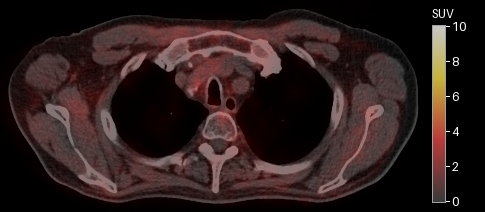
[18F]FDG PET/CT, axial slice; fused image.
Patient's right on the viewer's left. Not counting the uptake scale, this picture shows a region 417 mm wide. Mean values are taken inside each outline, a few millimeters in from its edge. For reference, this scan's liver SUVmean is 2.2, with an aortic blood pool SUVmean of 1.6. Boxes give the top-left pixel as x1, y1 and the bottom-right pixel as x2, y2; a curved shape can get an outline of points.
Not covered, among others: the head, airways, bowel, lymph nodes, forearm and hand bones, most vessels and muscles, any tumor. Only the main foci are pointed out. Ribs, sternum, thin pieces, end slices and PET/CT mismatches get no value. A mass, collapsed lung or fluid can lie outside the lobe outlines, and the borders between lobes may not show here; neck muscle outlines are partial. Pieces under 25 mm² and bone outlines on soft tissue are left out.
The slice passes through the chest.
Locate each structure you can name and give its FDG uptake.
The left upper lobe is at x1=237 y1=55 x2=331 y2=163, SUVmean 0.2, well below the liver. Right upper lobe x1=114 y1=66 x2=207 y2=156: SUVmean 0.2, well below the liver. The left deep back muscles are at x1=223 y1=161 x2=254 y2=183, SUVmean 0.8. The right deep back muscles are at x1=178 y1=160 x2=210 y2=182, SUVmean 0.5. The left scapula is at outline 378,104 383,109 382,113 369,122 361,148 343,171 344,182 320,192 319,188 334,179 358,149 365,131 366,111 370,106, SUVmean 1.2. Right scapula outline 48,104 67,110 73,143 94,169 115,184 115,191 79,176 85,170 84,164 72,148 64,124 48,113: SUVmean 0.6. The sternum is at x1=184 y1=30 x2=255 y2=58. Vertebrae (parts of two levels) x1=203 y1=112 x2=236 y2=140 and x1=200 y1=144 x2=211 y2=149 and x1=226 y1=146 x2=236 y2=151 and outline 200,147 211,150 214,155 236,150 236,154 226,159 220,166 217,191 212,189 214,175 211,161 200,151 and x1=185 y1=157 x2=196 y2=162: SUVmean 1.0. Right ribs: x1=155 y1=38 x2=186 y2=71 and x1=121 y1=55 x2=145 y2=77 and x1=103 y1=112 x2=116 y2=143 and x1=145 y1=154 x2=181 y2=165. Left ribs at x1=251 y1=40 x2=280 y2=74 and x1=286 y1=44 x2=314 y2=66 and x1=331 y1=89 x2=342 y2=129 and x1=257 y1=163 x2=308 y2=172.